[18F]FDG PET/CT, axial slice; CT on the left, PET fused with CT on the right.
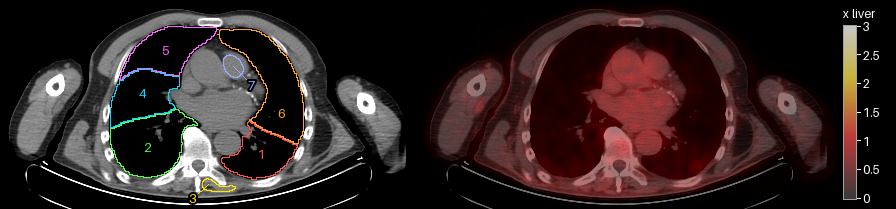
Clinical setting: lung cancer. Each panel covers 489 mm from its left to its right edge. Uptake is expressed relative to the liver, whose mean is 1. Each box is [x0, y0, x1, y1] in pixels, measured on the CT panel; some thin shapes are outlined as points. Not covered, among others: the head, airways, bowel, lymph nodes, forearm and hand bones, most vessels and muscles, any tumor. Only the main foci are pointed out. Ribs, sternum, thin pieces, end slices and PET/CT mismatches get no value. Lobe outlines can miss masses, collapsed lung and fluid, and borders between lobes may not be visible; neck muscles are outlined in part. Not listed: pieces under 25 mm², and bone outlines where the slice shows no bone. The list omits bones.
The slice passes through the chest.
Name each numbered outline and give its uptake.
1: left lower lobe, mean uptake 0.4 times the liver's
2: right lower lobe, mean uptake 0.4 times the liver's
3: left deep back muscles
4: right middle lobe, mean uptake 0.3 times the liver's
5: right upper lobe, mean uptake 0.2 times the liver's
6: left upper lobe, mean uptake 0.2 times the liver's
7: pulmonary artery
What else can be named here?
Left atrium: [193, 91, 248, 123]; mean uptake 0.8 times the liver's
Right ventricular outflow tract at its junction with the pulmonary artery: [234, 55, 245, 68]
Aorta: [190, 49, 221, 85] and [215, 130, 241, 156]; mean uptake 0.8 times the liver's
Right deep back muscles: [172, 178, 193, 190]